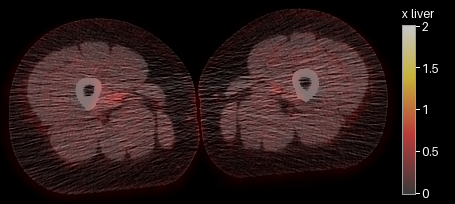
PET/CT with FDG, transverse slice; fused image.
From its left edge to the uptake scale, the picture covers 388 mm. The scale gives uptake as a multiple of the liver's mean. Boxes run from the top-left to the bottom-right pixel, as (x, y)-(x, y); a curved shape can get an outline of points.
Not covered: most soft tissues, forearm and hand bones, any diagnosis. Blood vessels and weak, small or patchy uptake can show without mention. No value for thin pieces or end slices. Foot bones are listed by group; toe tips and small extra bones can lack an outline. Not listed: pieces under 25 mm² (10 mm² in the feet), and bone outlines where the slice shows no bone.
The slice passes through the thighs.
The left femur is at (292, 68)-(318, 101), mean uptake 0.1 times the liver's. The right femur is at (75, 76)-(101, 110), mean uptake 0.1 times the liver's.